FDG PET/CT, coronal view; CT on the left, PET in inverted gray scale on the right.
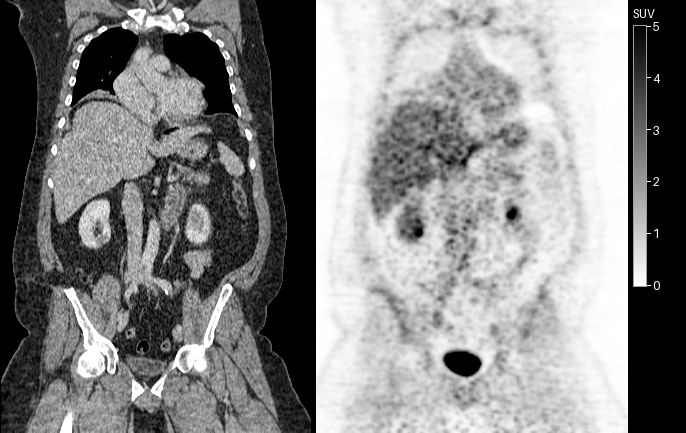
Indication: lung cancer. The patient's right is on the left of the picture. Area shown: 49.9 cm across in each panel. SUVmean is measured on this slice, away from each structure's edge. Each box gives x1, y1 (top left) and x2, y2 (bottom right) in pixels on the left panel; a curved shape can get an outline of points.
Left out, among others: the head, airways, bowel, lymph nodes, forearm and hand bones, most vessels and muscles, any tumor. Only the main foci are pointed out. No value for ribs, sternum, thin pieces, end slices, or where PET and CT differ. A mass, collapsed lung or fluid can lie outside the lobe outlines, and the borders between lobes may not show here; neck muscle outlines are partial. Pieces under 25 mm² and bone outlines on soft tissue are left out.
The plane lies in the middle of the trunk.
Bladder, x1=127 y1=356 x2=165 y2=376, peak above the display maximum of SUV 5. Left kidney: x1=185 y1=202 x2=210 y2=243. Right kidney, x1=77 y1=199 x2=109 y2=248, mean SUV 2.6. Liver, x1=52 y1=114 x2=208 y2=222, mean SUV 2.9. The lower lobe of the left lung is at x1=225 y1=109 x2=236 y2=115. Middle lobe of the right lung, x1=72 y1=75 x2=116 y2=100, mean SUV 0.7. Upper lobe of the left lung, x1=163 y1=34 x2=232 y2=113, mean SUV 0.5. Upper lobe of the right lung x1=77 y1=28 x2=137 y2=78: mean SUV 0.6. Pancreas x1=177 y1=165 x2=209 y2=185: mean SUV 2.4. Spleen: x1=216 y1=141 x2=243 y2=175. Stomach with its contents, x1=177 y1=139 x2=206 y2=158, mean SUV 2.2. The heart muscle is at outline 175,73 184,73 193,77 199,81 203,90 203,108 201,111 194,117 180,123 171,123 164,119 160,115 157,106 157,97 165,110 171,114 184,114 193,108 196,97 192,84 184,80 166,80 166,77, mean SUV 1.8. Right atrium x1=113 y1=67 x2=154 y2=117: mean SUV 1.9. The left ventricle is at x1=155 y1=79 x2=195 y2=113, mean SUV 2.0. Aorta x1=133 y1=47 x2=161 y2=89 and x1=143 y1=217 x2=159 y2=260: mean SUV 1.9. Left iliac artery x1=154 y1=277 x2=171 y2=295 and x1=175 y1=324 x2=181 y2=329: mean SUV 2.1. The left common iliac artery is at x1=145 y1=261 x2=152 y2=276. Right iliac artery: x1=124 y1=283 x2=135 y2=297 and x1=117 y1=309 x2=121 y2=318. Left iliac vein at x1=136 y1=272 x2=157 y2=295. The left external iliac vein is at x1=171 y1=328 x2=182 y2=340, mean SUV 1.8. Right iliac vein x1=117 y1=313 x2=128 y2=331: mean SUV 2.5. The right common iliac vein is at x1=129 y1=268 x2=137 y2=282. The IVC is at x1=122 y1=180 x2=142 y2=265 and x1=141 y1=118 x2=153 y2=134, mean SUV 2.0. Portal or splenic vein: x1=167 y1=174 x2=180 y2=181. Pulmonary artery x1=150 y1=54 x2=168 y2=70: mean SUV 1.7. Left gluteus medius x1=229 y1=296 x2=242 y2=338: mean SUV 1.4. The right gluteus medius is at x1=43 y1=300 x2=65 y2=357, mean SUV 1.1. Left gluteus minimus x1=216 y1=306 x2=231 y2=346: mean SUV 1.4. Right gluteus minimus x1=63 y1=296 x2=79 y2=357: mean SUV 1.1. The left iliopsoas muscle is at x1=182 y1=285 x2=220 y2=340 and x1=211 y1=362 x2=225 y2=396, mean SUV 1.1. The right iliopsoas muscle is at x1=75 y1=276 x2=119 y2=336 and x1=75 y1=388 x2=84 y2=406, mean SUV 1.3. Left pelvic bone around the acetabulum, outline 225,283 229,283 231,291 228,299 225,300 221,307 209,346 206,346 198,354 189,370 182,372 177,366 173,368 175,356 180,347 204,344 204,336 208,324, mean SUV 1.8. Left pubis x1=151 y1=377 x2=164 y2=396: mean SUV 2.0. The right iliac bone and acetabulum are at outline 65,287 72,287 90,325 97,334 111,343 116,352 117,363 111,374 107,370 106,359 102,359 99,355 85,350 83,332 77,321 75,309 63,290, mean SUV 1.8. Right pubis x1=131 y1=381 x2=142 y2=400: mean SUV 1.8. Left clavicle at x1=172 y1=9 x2=182 y2=20. Right clavicle, x1=129 y1=9 x2=145 y2=23, mean SUV 2.3. The left femur is at x1=194 y1=358 x2=206 y2=370. The right femur is at x1=77 y1=351 x2=103 y2=378 and x1=59 y1=412 x2=71 y2=432, mean SUV 0.7. The sternum is at x1=144 y1=15 x2=174 y2=29. The right ribs are at x1=122 y1=21 x2=129 y2=27 and x1=97 y1=26 x2=105 y2=33 and x1=84 y1=36 x2=91 y2=40 and x1=77 y1=45 x2=83 y2=51 and x1=73 y1=60 x2=78 y2=68 and x1=69 y1=77 x2=74 y2=85 and x1=65 y1=96 x2=71 y2=104 and x1=58 y1=118 x2=64 y2=126 and x1=51 y1=144 x2=55 y2=153 and x1=48 y1=178 x2=51 y2=186. The left ribs are at x1=184 y1=24 x2=187 y2=31 and x1=204 y1=30 x2=210 y2=36 and x1=216 y1=39 x2=223 y2=46 and x1=222 y1=52 x2=229 y2=59 and x1=227 y1=67 x2=231 y2=74 and x1=230 y1=84 x2=234 y2=93 and x1=235 y1=105 x2=240 y2=115 and x1=246 y1=129 x2=250 y2=138 and x1=250 y1=157 x2=254 y2=168.
On PET there is increased uptake at x1=191 y1=208 x2=199 y2=218, in or next to the left kidney (peak above the display maximum of SUV 5). Increased uptake in or close to the right kidney lies at x1=98 y1=227 x2=105 y2=235 and x1=101 y1=219 x2=103 y2=222; highest among them: peak above the display maximum of SUV 5.